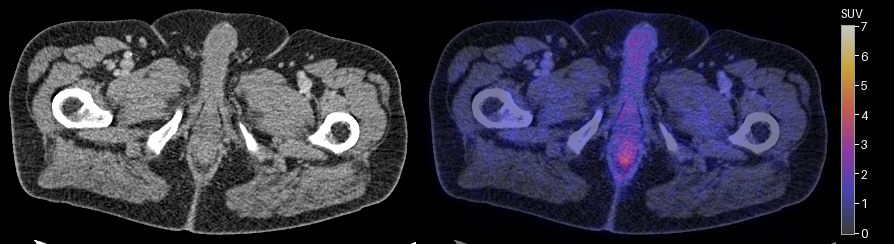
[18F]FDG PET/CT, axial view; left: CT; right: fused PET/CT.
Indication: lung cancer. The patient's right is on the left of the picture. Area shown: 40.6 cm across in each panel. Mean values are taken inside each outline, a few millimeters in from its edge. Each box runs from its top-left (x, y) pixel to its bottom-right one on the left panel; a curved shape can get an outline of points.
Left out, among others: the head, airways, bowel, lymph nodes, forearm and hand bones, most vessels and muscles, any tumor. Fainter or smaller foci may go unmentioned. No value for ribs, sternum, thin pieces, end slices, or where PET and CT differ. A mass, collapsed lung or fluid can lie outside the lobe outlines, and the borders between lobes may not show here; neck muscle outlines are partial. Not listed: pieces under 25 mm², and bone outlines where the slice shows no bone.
The slice passes through the pelvis.
Left gluteus maximus, (229, 163) to (363, 215), SUVmean 0.5. Right gluteus maximus, (49, 140) to (165, 199), SUVmean 0.5. Left inferior pubic (ischiopubic) ramus and ischium at (239, 123) to (257, 152). Right inferior pubic (ischiopubic) ramus and ischium outline (178, 110) (182, 115) (174, 133) (156, 153) (147, 144) (147, 140) (166, 125): SUVmean 1.0. Left femur (309, 112) to (359, 152): SUVmean 0.6. Right femur, (52, 88) to (111, 127), SUVmean 0.9.